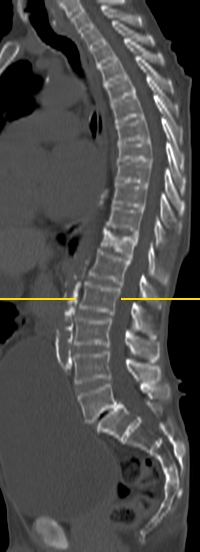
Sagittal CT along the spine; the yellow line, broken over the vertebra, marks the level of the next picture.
The line crosses the L2 vertebral body.
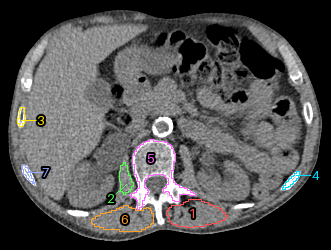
Axial CT, soft-tissue window.
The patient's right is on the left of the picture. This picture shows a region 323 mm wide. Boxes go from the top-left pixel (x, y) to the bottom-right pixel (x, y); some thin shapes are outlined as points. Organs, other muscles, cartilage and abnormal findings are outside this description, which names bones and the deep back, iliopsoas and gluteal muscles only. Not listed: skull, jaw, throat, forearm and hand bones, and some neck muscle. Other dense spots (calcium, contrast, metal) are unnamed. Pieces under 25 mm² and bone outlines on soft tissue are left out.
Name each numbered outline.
1: left deep back muscles
2: right psoas
3: right 10th rib
4: left 11th rib
5: L2 vertebra
6: right deep back muscles
7: right 11th rib
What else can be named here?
Part of L1: (143, 195) to (171, 223)
Left 9th rib: (291, 72) to (301, 81)
Left 10th rib: (303, 102) to (312, 121)
Left 12th rib: (236, 204) to (253, 207)
Right 9th rib: (22, 79) to (30, 89)
Right 12th rib: (68, 210) to (87, 215)
Left psoas: (180, 147) to (195, 184)